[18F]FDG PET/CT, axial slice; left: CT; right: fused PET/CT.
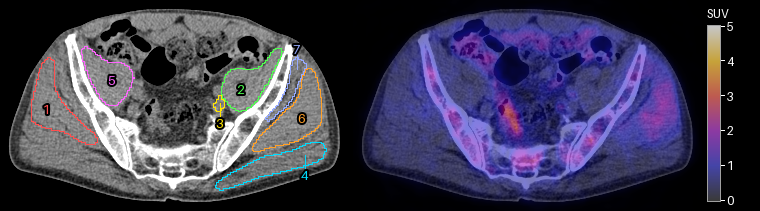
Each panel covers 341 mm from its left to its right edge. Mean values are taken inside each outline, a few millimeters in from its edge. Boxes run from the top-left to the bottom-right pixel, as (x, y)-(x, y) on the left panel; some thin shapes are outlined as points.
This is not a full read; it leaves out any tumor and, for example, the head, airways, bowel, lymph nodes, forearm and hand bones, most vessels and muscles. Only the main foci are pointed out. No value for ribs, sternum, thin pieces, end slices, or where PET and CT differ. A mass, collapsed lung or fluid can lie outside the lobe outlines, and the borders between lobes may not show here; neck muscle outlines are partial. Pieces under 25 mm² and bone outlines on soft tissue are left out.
Pelvis.
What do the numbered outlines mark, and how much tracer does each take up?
1: right gluteus medius, SUVmean 0.6
2: left iliopsoas, SUVmean 0.6
3: left iliac vein
4: left gluteus maximus, SUVmean 0.4
5: right iliopsoas, SUVmean 0.6
6: left gluteus medius, SUVmean 1.4
7: left gluteus minimus, SUVmean 1.0
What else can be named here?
Left iliac artery: (213, 85)-(221, 93)
Right iliac artery: (133, 80)-(141, 87)
Right iliac vein: (132, 88)-(141, 99)
Right deep back muscles: (147, 179)-(164, 185)
Right gluteus maximus: (22, 123)-(134, 188); SUVmean 0.5
Right gluteus minimus: outline (59, 49) (64, 49) (67, 76) (87, 119) (75, 113) (59, 88) (56, 74); SUVmean 0.8
Left ilium: outline (285, 45) (292, 46) (292, 56) (280, 99) (261, 120) (251, 141) (237, 158) (223, 170) (218, 170) (219, 149) (232, 130) (230, 125) (269, 87); SUVmean 1.4
Right ilium: outline (70, 34) (74, 34) (90, 87) (117, 119) (115, 125) (126, 149) (126, 162) (121, 165) (99, 138) (90, 114) (73, 87) (65, 44); SUVmean 1.4
Sacrum: (116, 119)-(231, 188); SUVmean 1.3